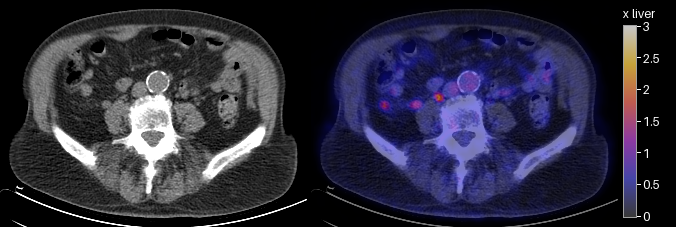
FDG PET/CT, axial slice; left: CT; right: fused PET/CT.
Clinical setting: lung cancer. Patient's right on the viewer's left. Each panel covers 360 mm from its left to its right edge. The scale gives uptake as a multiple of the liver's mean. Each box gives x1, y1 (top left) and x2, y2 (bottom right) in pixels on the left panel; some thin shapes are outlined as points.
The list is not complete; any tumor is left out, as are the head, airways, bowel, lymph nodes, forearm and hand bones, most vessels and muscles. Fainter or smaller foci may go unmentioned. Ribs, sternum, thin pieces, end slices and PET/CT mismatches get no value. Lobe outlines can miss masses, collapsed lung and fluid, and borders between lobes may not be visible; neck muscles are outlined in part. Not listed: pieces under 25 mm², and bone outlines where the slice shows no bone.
Lower abdomen, at the iliac crests.
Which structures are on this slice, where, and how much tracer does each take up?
[{"structure": "aorta", "location": "x1=146 y1=70 x2=168 y2=91", "uptake": "mean uptake 0.8 times the liver's"}, {"structure": "inferior vena cava", "location": "x1=132 y1=82 x2=146 y2=96"}, {"structure": "left deep back muscles", "location": "x1=156 y1=157 x2=199 y2=200", "uptake": "mean uptake 0.4 times the liver's"}, {"structure": "right deep back muscles", "location": "x1=97 y1=150 x2=143 y2=199", "uptake": "mean uptake 0.4 times the liver's"}, {"structure": "left psoas", "location": "x1=175 y1=103 x2=202 y2=133", "uptake": "mean uptake 0.3 times the liver's"}, {"structure": "right psoas", "location": "x1=106 y1=101 x2=127 y2=133", "uptake": "mean uptake 0.4 times the liver's"}, {"structure": "left ilium", "location": "outline 261,126 264,127 264,134 258,145 229,161 211,178 204,177 203,172 217,155 235,147", "uptake": "mean uptake 0.5 times the liver's"}, {"structure": "right ilium", "location": "outline 54,127 89,151 94,158 94,164 89,167 67,151 56,137"}, {"structure": "vertebrae (parts of two levels)", "location": "outline 147,102 167,105 172,129 180,137 172,143 175,150 166,152 156,160 151,177 146,170 149,162 144,152 139,152 132,144 113,143 131,133 131,108 and x1=146 y1=176 x2=151 y2=192", "uptake": "mean uptake 0.6 times the liver's"}]